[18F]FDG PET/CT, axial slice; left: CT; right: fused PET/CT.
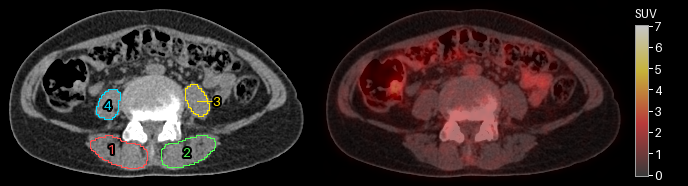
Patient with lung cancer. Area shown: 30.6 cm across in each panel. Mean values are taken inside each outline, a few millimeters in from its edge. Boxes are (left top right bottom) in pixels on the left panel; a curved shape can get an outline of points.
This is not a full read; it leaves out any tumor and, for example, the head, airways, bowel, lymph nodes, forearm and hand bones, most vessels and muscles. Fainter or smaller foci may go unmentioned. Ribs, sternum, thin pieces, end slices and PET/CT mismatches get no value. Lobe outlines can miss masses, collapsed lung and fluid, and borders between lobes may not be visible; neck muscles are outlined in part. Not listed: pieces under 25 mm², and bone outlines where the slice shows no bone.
Abdomen.
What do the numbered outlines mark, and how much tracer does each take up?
1: right deep back muscles, SUVmean about 0.7
2: left deep back muscles, SUVmean about 0.6
3: left psoas, SUVmean about 0.8
4: right psoas, SUVmean about 0.8
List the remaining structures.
Left common iliac artery: (158 66 164 73)
Right common iliac artery: (147 66 154 71)
Vertebrae (parts of two levels): (122 99 181 141) and (159 130 173 141) and (133 131 145 142); SUVmean about 1.7